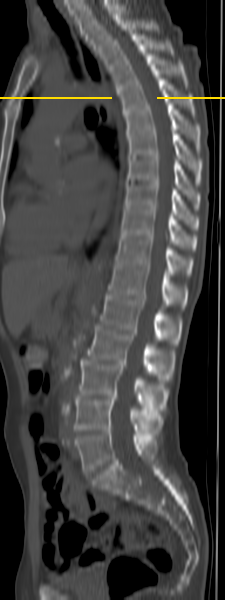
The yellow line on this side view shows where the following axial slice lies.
The slice is at T5.
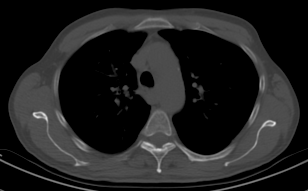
CT, axial slice, bone window.
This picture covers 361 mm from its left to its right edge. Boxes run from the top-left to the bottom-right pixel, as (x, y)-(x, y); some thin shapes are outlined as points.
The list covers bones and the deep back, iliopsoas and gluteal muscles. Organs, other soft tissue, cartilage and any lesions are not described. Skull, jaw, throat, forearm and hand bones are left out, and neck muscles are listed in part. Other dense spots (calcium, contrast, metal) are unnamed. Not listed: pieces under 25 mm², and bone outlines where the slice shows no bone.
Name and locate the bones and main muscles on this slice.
[{"structure": "T5 vertebra", "location": "(144, 110)-(171, 136) and outline (143, 143) (156, 148) (174, 145) (162, 157) (159, 163) (159, 171) (157, 170) (158, 163) (156, 158) (141, 147)"}, {"structure": "part of T6", "location": "(163, 143)-(170, 147)"}, {"structure": "left 2nd rib", "location": "(201, 27)-(214, 33)"}, {"structure": "left 3rd rib", "location": "(241, 45)-(256, 62)"}, {"structure": "left 4th rib", "location": "(259, 76)-(264, 91)"}, {"structure": "left 5th rib", "location": "(248, 105)-(258, 125)"}, {"structure": "left 6th rib", "location": "outline (173, 137) (186, 149) (202, 156) (214, 155) (230, 146) (233, 145) (233, 147) (227, 154) (219, 158) (191, 160) (176, 145)"}, {"structure": "right 2nd rib", "location": "(83, 29)-(107, 42)"}, {"structure": "right 3rd rib", "location": "(54, 71)-(58, 94)"}, {"structure": "right 4th rib", "location": "(56, 111)-(66, 127)"}, {"structure": "right 5th rib", "location": "(73, 138)-(88, 151)"}, {"structure": "right 6th rib", "location": "(119, 155)-(127, 159) and (134, 139)-(141, 148)"}, {"structure": "sternum", "location": "(135, 17)-(172, 29)"}, {"structure": "left scapula", "location": "outline (266, 120) (272, 120) (275, 124) (273, 126) (263, 127) (259, 132) (255, 146) (243, 156) (225, 165) (227, 161) (240, 157) (254, 144) (256, 134)"}, {"structure": "right scapula", "location": "outline (37, 111) (42, 111) (46, 114) (48, 132) (54, 142) (75, 158) (87, 162) (87, 164) (76, 165) (70, 155) (60, 150) (53, 143) (46, 130) (46, 122) (42, 118) (34, 117) (33, 113)"}, {"structure": "left deep back muscles", "location": "(163, 152)-(187, 168)"}, {"structure": "right deep back muscles", "location": "(129, 152)-(154, 168)"}]